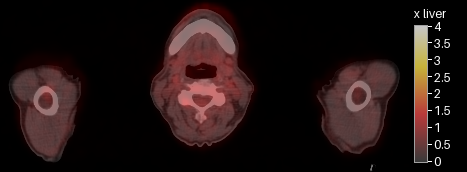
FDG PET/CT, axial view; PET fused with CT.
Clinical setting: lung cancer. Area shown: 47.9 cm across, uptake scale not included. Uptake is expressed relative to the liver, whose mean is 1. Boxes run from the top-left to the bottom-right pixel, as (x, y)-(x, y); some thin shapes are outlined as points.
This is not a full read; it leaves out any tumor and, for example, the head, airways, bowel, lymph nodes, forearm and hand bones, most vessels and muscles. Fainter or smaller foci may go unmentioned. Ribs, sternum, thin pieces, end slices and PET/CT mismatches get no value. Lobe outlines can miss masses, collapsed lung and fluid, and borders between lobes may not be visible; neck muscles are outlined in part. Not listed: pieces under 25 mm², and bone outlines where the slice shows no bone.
Level of the middle cervical spine.
Left humerus (346, 81)-(370, 111): mean uptake 0.5 times the liver's. Right humerus (34, 86)-(57, 114): mean uptake 0.5 times the liver's. The cervical vertebrae (parts of two levels) are at (179, 83)-(224, 113) and (195, 112)-(204, 121).